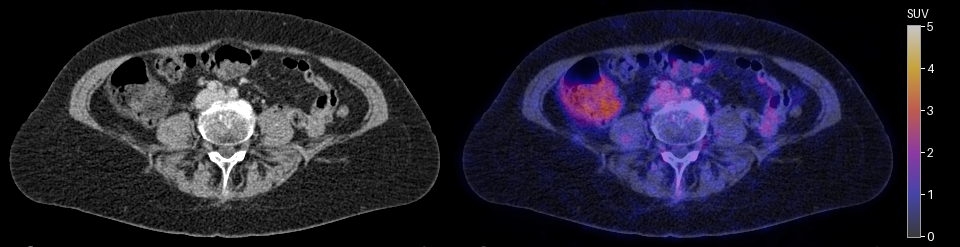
[18F]FDG PET/CT, transverse slice; CT on the left, PET fused with CT on the right.
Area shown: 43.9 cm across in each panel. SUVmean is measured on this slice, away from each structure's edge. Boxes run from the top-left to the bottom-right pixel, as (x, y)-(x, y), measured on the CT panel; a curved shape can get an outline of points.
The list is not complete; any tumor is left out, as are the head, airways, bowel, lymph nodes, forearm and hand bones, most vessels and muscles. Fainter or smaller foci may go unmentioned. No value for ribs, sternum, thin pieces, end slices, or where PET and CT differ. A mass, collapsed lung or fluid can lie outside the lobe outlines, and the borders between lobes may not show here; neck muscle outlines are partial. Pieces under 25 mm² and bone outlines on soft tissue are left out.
Abdominal level.
Anatomy and uptake:
- Left common iliac artery: (228, 88)-(238, 97)
- Right common iliac artery: (207, 81)-(221, 90)
- Left common iliac vein: (214, 91)-(226, 97)
- Right common iliac vein: (197, 91)-(212, 105)
- Left deep back muscles: (233, 155)-(295, 197); SUVmean 0.7
- Right deep back muscles: (157, 158)-(221, 196); SUVmean 0.7
- Left psoas: (259, 109)-(290, 145); SUVmean 0.8
- Right psoas: (157, 114)-(192, 147); SUVmean 1.0
- Vertebra: (199, 104)-(253, 143) and outline (212, 152) (226, 159) (238, 152) (244, 153) (243, 158) (232, 166) (225, 186) (224, 173) (211, 159); SUVmean 0.9